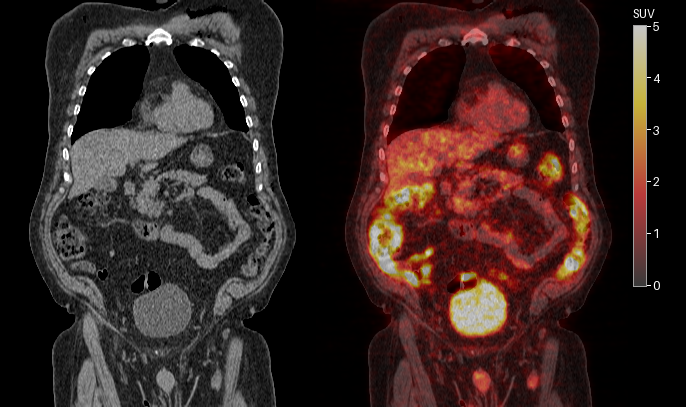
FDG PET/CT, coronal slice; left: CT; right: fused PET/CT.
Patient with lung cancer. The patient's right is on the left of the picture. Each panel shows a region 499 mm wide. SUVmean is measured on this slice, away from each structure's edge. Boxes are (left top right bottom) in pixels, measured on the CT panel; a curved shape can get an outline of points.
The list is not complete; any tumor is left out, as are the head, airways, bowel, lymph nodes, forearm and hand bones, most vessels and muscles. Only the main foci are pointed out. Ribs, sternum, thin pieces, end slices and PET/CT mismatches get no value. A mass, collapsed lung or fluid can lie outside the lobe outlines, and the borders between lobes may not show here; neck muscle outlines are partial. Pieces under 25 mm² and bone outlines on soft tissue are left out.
The plane lies in the middle of the trunk.
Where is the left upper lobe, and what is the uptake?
At (174 45 246 127); SUVmean about 0.4.
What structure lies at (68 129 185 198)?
Liver, SUVmean about 2.1.
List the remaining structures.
Left ribs: (192 39 203 44) and (212 49 218 55) and (224 62 231 67) and (232 77 238 85) and (240 96 246 106) and (246 116 251 127) and (253 139 257 149) and (256 161 260 172)
Portal and splenic vein: (151 182 158 188) and (173 180 180 185) and (129 161 134 166)
Right atrium: (136 94 154 128); SUVmean about 1.1
Right ribs: (101 53 109 59) and (87 68 93 74) and (79 86 85 95) and (74 105 79 113) and (68 126 72 136) and (63 148 67 158) and (63 173 68 179)
Sternum: (146 28 170 44)
Pancreas: outline 177,169 189,171 190,173 205,174 206,181 192,187 189,183 175,177 169,177 168,175 161,177 150,184 154,189 152,198 158,206 156,215 149,217 146,213 141,213 136,209 136,193 141,190 141,184 145,180 154,180 159,174 166,171 176,171; SUVmean about 1.9
Gallbladder: (94 176 116 190); SUVmean about 1.6 outside the foci
Left ventricle: (188 103 210 127); SUVmean about 1.4
Stomach: (190 144 213 166); SUVmean about 1.6
Urinary bladder: (134 281 189 337); peak over SUV 5, where the scale ends
Right upper lobe: (84 45 147 95); SUVmean about 0.4
Right femoral artery: (115 341 116 348)
Left lower lobe: (230 128 246 132)
Right ventricle: (154 83 193 132); SUVmean about 1.4
Right middle lobe: (71 94 138 142); SUVmean about 0.3
Myocardium: (177 96 215 130); SUVmean about 1.1
There is a focus of increased uptake in the gallbladder (peak SUV 4.8 in this picture), at (108 184 112 188). Focal uptake at the edge of the gallbladder, at (97 188 101 190): peak SUV 4.7 in this picture. A focus of increased uptake lies at the edge of the gallbladder, at (104 189 106 192); peak SUV 4.3 in this picture.
There is increased uptake outside the named organs at (54 221 84 273), (249 257 262 269), (254 199 270 217), (88 272 101 284) and (235 159 242 173) (brightest of these: peak over SUV 5, where the scale ends). Uptake is also increased at (77 188 93 203) (peak over SUV 5, where the scale ends).